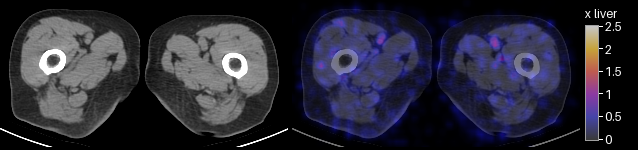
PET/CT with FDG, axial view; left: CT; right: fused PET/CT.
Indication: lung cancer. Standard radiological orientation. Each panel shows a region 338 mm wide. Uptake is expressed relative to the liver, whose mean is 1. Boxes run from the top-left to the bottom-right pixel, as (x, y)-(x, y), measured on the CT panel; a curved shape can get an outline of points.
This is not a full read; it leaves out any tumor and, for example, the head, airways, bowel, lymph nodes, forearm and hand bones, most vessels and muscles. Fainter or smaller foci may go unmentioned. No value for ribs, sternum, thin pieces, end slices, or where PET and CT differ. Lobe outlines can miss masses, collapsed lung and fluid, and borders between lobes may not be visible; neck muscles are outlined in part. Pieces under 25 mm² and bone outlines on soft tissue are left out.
Upper thighs.
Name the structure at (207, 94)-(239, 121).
Left gluteus maximus, about 0.1 x liver.
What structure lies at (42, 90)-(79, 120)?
Right gluteus maximus, about 0.2 x liver.
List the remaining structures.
Right femur: (39, 49)-(65, 74); about 0.1 x liver
Left femur: (222, 52)-(247, 78); about 0.2 x liver